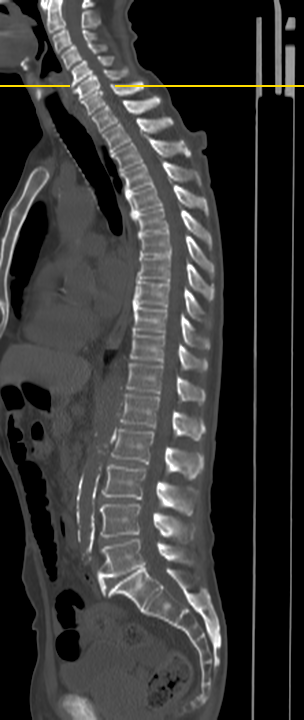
The yellow line on this side view shows where the following axial slice lies.
Level: C6.
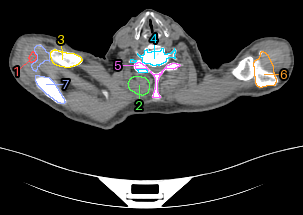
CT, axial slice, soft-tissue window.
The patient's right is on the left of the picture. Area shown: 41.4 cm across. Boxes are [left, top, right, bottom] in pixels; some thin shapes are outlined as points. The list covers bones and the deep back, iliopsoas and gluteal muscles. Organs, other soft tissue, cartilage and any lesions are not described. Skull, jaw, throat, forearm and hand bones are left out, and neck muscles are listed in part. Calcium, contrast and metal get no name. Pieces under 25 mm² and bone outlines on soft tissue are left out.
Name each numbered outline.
1: right humerus
2: right deep back muscles (part)
3: right clavicle
4: C6 vertebra
5: C7 vertebra
6: left scapula
7: right scapula
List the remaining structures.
Left clavicle: [232, 57, 253, 79]
Left deep back muscles (part): [161, 75, 180, 95]